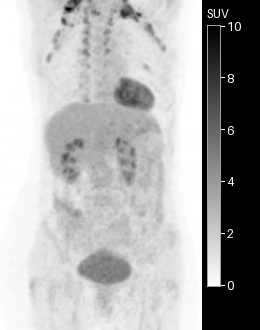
FDG PET maximum intensity projection (MIP), right anterior oblique view, rotated 25°, shoulders to thighs, in inverted gray scale.
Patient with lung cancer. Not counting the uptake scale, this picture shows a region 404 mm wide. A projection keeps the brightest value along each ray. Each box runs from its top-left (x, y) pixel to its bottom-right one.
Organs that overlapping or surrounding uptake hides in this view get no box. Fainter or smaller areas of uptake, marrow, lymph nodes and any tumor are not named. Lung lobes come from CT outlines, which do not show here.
Visible uptake, head to foot:
- Heart: (90, 68) to (157, 113); peak SUV 7.5 in this picture
- Liver: (44, 101) to (159, 185); projected value about SUV 3.2
- Left kidney: (111, 131) to (141, 191); peak SUV 6.5 in this picture
- Right kidney: (54, 131) to (91, 186); peak SUV 7.1 in this picture
- Urinary bladder: (76, 251) to (132, 287); peak SUV 5.7 in this picture
There is a focus of increased uptake in the lower neck, right of the midline (peak above SUV 10, the top of the scale), at (62, 0) to (83, 15). There is a focus of increased uptake in the chest, left of the midline (peak SUV 8.4 in this picture), at (118, 0) to (139, 23). Focal uptake in the lower neck or upper chest, right of the midline, at (60, 16) to (68, 26): peak SUV 7.1 in this picture. A focus of increased uptake lies in the lower neck or upper chest, right of the midline, at (84, 4) to (101, 16); peak SUV 5.7 in this picture. There is a focus of increased uptake in the chest, left of the midline (peak SUV 5.4 in this picture), at (144, 23) to (154, 36). There is a focus of increased uptake in the chest, right of the midline (peak SUV 5.0 in this picture), at (81, 49) to (90, 56).